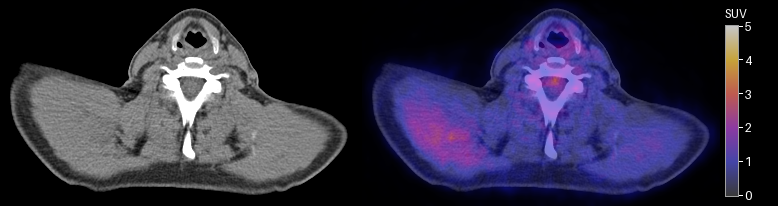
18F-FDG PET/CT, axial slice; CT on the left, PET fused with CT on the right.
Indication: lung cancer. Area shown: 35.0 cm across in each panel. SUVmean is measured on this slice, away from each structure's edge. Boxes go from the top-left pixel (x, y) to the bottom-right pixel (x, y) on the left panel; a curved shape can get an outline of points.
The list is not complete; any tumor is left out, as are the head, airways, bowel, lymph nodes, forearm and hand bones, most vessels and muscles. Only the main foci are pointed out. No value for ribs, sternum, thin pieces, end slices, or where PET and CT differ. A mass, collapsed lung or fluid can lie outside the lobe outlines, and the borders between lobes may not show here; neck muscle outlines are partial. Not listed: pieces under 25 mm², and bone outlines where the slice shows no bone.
Middle of the neck.
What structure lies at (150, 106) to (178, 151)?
Right deep back muscles (part), SUVmean about 1.0.
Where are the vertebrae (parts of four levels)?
At (185, 57) to (202, 63) and outline (181, 63) (188, 69) (201, 69) (206, 64) (210, 67) (208, 74) (227, 76) (207, 82) (204, 77) (192, 74) (173, 77) (162, 68) (164, 66) (175, 71) and outline (165, 75) (178, 81) (187, 101) (195, 100) (205, 83) (211, 81) (218, 81) (221, 90) (207, 93) (193, 114) (192, 123) (184, 125) (174, 91) (165, 86) and (184, 134) to (193, 157).
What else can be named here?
Left deep back muscles (part): (196, 114) to (227, 153); SUVmean about 0.9